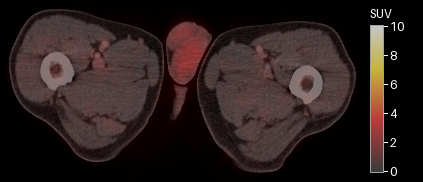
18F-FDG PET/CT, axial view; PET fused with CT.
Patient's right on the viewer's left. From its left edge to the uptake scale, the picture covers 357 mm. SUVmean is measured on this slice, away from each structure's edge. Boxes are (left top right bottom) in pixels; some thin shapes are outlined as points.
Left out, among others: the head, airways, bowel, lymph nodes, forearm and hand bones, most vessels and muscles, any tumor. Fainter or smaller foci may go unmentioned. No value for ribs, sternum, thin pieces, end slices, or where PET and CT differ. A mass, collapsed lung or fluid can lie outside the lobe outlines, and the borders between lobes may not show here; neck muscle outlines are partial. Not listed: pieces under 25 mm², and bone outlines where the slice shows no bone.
Upper thighs.
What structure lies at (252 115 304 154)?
Left gluteus maximus, SUVmean 0.5.
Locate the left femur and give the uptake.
At (290 65 322 102); SUVmean 0.6.
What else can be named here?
Right femur: (40 52 73 88); SUVmean 0.7